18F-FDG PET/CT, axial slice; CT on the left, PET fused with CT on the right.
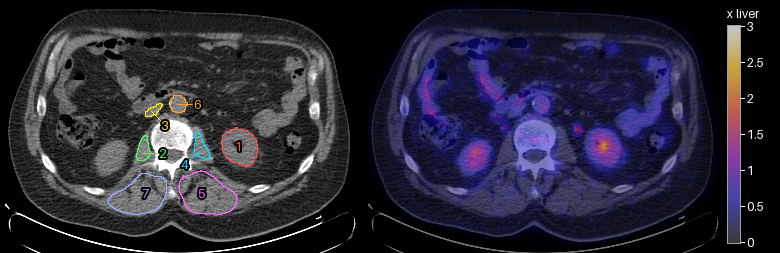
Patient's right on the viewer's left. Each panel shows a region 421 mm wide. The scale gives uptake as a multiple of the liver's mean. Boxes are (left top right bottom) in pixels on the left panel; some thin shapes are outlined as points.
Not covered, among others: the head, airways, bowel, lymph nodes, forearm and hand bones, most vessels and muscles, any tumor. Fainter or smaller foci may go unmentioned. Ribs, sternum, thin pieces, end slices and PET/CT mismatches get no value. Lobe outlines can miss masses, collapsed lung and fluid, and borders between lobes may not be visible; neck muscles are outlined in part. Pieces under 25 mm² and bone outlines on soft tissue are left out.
The slice passes through the abdomen.
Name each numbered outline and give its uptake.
1: left kidney, about 1.1 x liver
2: right psoas muscle, about 0.3 x liver
3: IVC
4: left psoas muscle
5: left paraspinal muscles, about 0.2 x liver
6: aorta, about 0.8 x liver
7: right paraspinal muscles, about 0.3 x liver
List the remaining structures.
Right kidney: (94 140 128 174); about 1.1 x liver
Vertebra: (151 121 191 178); about 0.7 x liver
Right ribs: (37 98 45 115) and (42 155 54 172) and (85 188 102 194)
Left ribs: (311 110 319 118) and (299 156 312 172) and (249 185 267 192)
Increased uptake in or close to the left kidney lies at (238 143 242 148); up to 2.4 x liver.